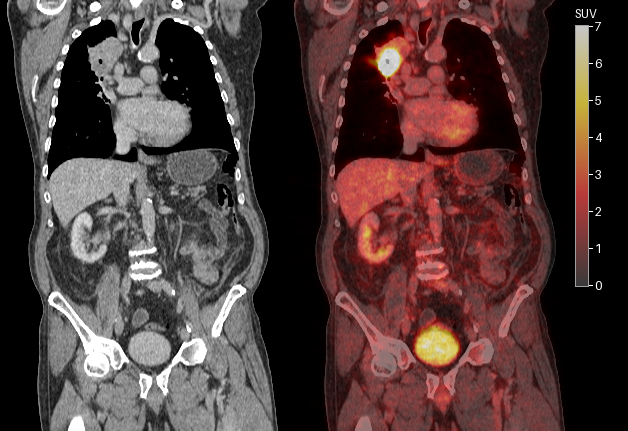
PET/CT with FDG, coronal slice; CT on the left, PET fused with CT on the right.
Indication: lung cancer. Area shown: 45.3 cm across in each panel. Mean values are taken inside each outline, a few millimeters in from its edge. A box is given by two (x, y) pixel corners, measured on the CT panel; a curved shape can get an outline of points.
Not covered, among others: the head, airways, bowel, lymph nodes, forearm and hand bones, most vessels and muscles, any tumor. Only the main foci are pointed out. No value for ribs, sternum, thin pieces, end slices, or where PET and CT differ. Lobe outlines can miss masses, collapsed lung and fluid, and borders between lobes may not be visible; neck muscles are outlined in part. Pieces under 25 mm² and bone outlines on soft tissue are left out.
The plane lies in the middle of the trunk.
Outlined structures:
Right adrenal gland: (106, 197)-(111, 201)
Urinary bladder: (134, 334)-(169, 364); peak SUV 6.8 in this picture
Right kidney: (71, 212)-(105, 261); SUVmean 3.0, above the liver
Liver: (49, 157)-(114, 226) and (125, 165)-(136, 181); SUVmean 2.5
Left lower lobe: outline (207, 103) (222, 103) (223, 113) (225, 114) (237, 156) (223, 147) (195, 147) (194, 149) (172, 151) (171, 153) (154, 153) (153, 155) (148, 155) (144, 151) (143, 148) (172, 148) (180, 144) (193, 130) (191, 117) (193, 111); SUVmean 0.3, well below the liver
Right lower lobe: (48, 96)-(115, 177) and (116, 148)-(135, 160); SUVmean 0.3, well below the liver
Right middle lobe: (79, 90)-(108, 111)
Left upper lobe: (155, 19)-(222, 110); SUVmean 0.5, well below the liver
Right upper lobe: (59, 21)-(115, 96); SUVmean 0.5, well below the liver
Pancreas: (185, 187)-(205, 196)
Stomach: (167, 150)-(216, 186) and (146, 161)-(158, 164); SUVmean 1.0, below the liver
Left thyroid lobe: (145, 19)-(148, 25)
Right thyroid lobe: (123, 15)-(130, 29)
Myocardium: outline (163, 99) (171, 99) (180, 103) (185, 107) (189, 116) (190, 125) (186, 134) (181, 140) (171, 145) (156, 145) (149, 141) (149, 137) (170, 137) (179, 128) (179, 116) (171, 108) (160, 104); SUVmean 2.2, similar to the liver
Left atrium: (118, 94)-(159, 134); SUVmean 2.0, below the liver
Right atrium: (114, 118)-(133, 140); SUVmean 2.0, below the liver
Left ventricle: (151, 105)-(178, 136); SUVmean 2.8, similar to the liver
Aorta: (140, 191)-(154, 235) and (138, 47)-(158, 61); SUVmean 2.0, below the liver
Left iliac artery: (160, 279)-(174, 295) and (186, 320)-(191, 331); SUVmean 1.4, below the liver
Left iliac vein: (146, 279)-(162, 291) and (179, 326)-(188, 338); SUVmean 2.1, below the liver
Right iliac vein: (120, 275)-(130, 297) and (115, 315)-(122, 334); SUVmean 1.8, below the liver
Inferior vena cava: (113, 161)-(128, 205) and (116, 131)-(134, 153); SUVmean 2.0, below the liver
Portal and splenic vein: (170, 191)-(178, 194)
Pulmonary artery: (116, 67)-(155, 95); SUVmean 1.8, below the liver
Left gluteus medius: (238, 317)-(247, 331)
Right gluteus medius: (48, 320)-(61, 361); SUVmean 1.1
Left gluteus minimus: (226, 304)-(242, 338); SUVmean 1.0
Right gluteus minimus: (57, 311)-(74, 353); SUVmean 1.0
Left iliopsoas: (179, 283)-(227, 344) and (210, 350)-(226, 378); SUVmean 1.0
Right iliopsoas: (67, 266)-(119, 336) and (82, 382)-(94, 396); SUVmean 1.1
Left hip bone around the acetabulum: (173, 337)-(205, 364); SUVmean 1.5
Left ilium: outline (233, 285) (241, 285) (245, 289) (230, 305) (219, 334) (212, 336) (212, 326) (226, 303) (227, 294); SUVmean 1.4
Left pubic bone: (156, 365)-(170, 394); SUVmean 1.4
Right ilium and acetabulum: outline (52, 290) (58, 290) (78, 318) (93, 334) (113, 339) (119, 345) (127, 360) (123, 366) (114, 368) (109, 359) (108, 363) (106, 358) (101, 355) (85, 353) (83, 341) (71, 320) (56, 306) (49, 303) (49, 296); SUVmean 1.2
Right pubic bone: (139, 373)-(150, 398); SUVmean 1.4
Left clavicle: (171, 0)-(181, 8)
Right clavicle: (90, 2)-(99, 10)
Right femur: (84, 352)-(108, 376) and (68, 416)-(84, 430); SUVmean 0.8
Right humerus: (37, 0)-(65, 16); SUVmean 0.8
Right scapula: (32, 75)-(36, 96)
Vertebrae (parts of three levels): (130, 0)-(141, 6) and (129, 247)-(155, 256) and (131, 260)-(155, 267) and (132, 270)-(159, 278)
Right ribs: (89, 17)-(100, 25) and (73, 30)-(80, 36) and (62, 45)-(68, 53) and (57, 62)-(62, 70) and (54, 79)-(59, 87) and (52, 96)-(56, 106) and (49, 116)-(55, 126) and (45, 137)-(50, 151) and (43, 165)-(47, 175) and (45, 191)-(49, 201) and (48, 219)-(51, 226)
Left ribs: (174, 19)-(187, 23) and (193, 26)-(202, 33) and (206, 41)-(211, 48) and (210, 56)-(215, 65) and (214, 73)-(221, 81) and (221, 90)-(226, 102) and (226, 114)-(233, 125) and (234, 139)-(239, 151) and (236, 169)-(239, 179) and (238, 193)-(243, 201)
On PET there is increased uptake at (128, 326)-(170, 363), in or next to the urinary bladder (peak SUV 6.8 in this picture). Increased uptake in or close to the right kidney lies at (76, 227)-(82, 235) and (91, 249)-(96, 254); brightest of these: peak SUV 4.9 in this picture.
An area of increased uptake lies in the chest, right of the midline, next to the right upper lobe, covering (82, 43)-(114, 78); peak above SUV 7, the top of the scale.